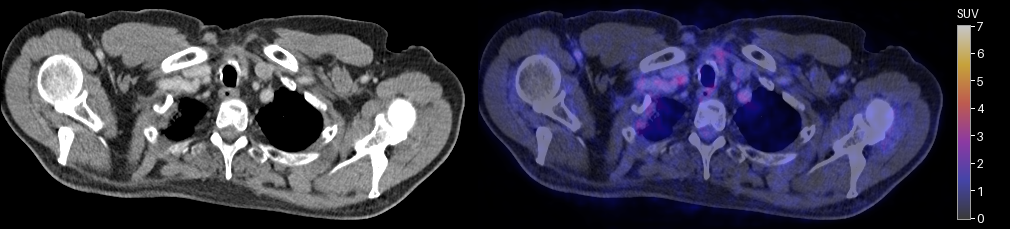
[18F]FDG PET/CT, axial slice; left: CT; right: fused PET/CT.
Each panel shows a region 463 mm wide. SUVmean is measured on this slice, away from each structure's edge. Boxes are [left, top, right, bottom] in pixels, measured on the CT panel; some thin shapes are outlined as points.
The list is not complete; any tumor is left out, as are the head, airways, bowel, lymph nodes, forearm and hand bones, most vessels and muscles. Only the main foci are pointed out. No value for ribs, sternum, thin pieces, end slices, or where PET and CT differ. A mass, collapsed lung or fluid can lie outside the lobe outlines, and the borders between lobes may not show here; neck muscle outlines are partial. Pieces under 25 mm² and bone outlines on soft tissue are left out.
Level of the thoracic inlet.
| Structure | Location | Uptake |
|---|---|---|
| left upper lobe | [257, 88, 320, 150] | SUVmean 0.8 |
| right upper lobe | [163, 99, 202, 139] | - |
| left thyroid lobe | [239, 56, 247, 76] | - |
| right thyroid lobe | [227, 57, 234, 61] | - |
| left deep back muscles | [234, 153, 265, 180] | SUVmean 0.6 |
| right deep back muscles | [189, 147, 222, 173] | SUVmean 0.6 |
| left clavicle | [264, 45, 298, 71] | SUVmean 0.6 |
| right clavicle | [161, 47, 206, 71] | SUVmean 0.6 |
| left humerus | [384, 99, 416, 139] | SUVmean 0.9 |
| right humerus | [38, 54, 83, 109] | SUVmean 0.4 |
| left scapula | outline 382,113 401,140 384,148 387,163 377,183 378,195 369,197 373,176 370,160 362,157 340,166 357,154 353,143 373,130 377,116 | SUVmean 0.7 |
| right scapula | outline 83,89 86,105 103,124 94,131 77,124 66,161 62,164 58,159 58,132 74,121 57,109 71,102 | SUVmean 0.6 |
| vertebrae (parts of two levels) | [217, 102, 247, 130] and [212, 133, 220, 139] and outline 211,137 231,147 232,145 245,144 231,156 230,178 226,178 226,162 223,153 216,144 212,143 and [237, 137, 247, 144] and [249, 148, 265, 161] | SUVmean 1.0 |
| right ribs | [154, 96, 171, 113] and [144, 128, 157, 141] and [169, 138, 196, 150] | - |
| left ribs | [284, 78, 295, 89] and [304, 93, 325, 110] and [323, 125, 336, 141] and [258, 143, 317, 164] | - |